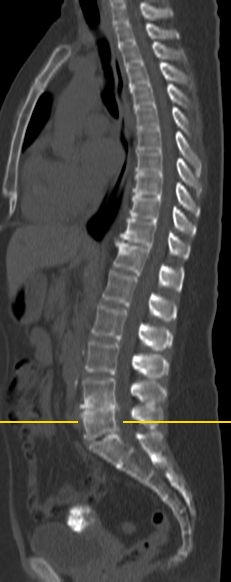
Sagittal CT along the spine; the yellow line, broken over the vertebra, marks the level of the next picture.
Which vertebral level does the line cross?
Level: L5.
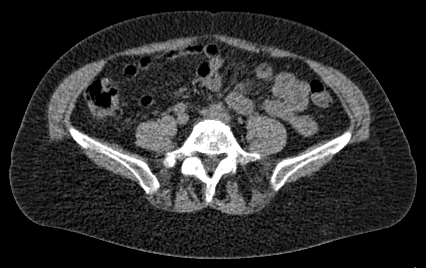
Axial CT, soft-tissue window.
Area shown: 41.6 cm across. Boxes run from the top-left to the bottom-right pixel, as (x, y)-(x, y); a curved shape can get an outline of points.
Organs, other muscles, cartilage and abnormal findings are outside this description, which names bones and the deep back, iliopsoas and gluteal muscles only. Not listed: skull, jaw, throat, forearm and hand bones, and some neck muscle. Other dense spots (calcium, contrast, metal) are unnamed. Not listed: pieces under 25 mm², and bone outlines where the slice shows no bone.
On this slice:
L5: outline (206, 120) (219, 121) (227, 126) (243, 152) (259, 157) (244, 163) (231, 157) (228, 160) (230, 170) (219, 177) (210, 200) (206, 199) (208, 184) (195, 174) (186, 174) (186, 169) (194, 161) (199, 161) (205, 177) (210, 180) (219, 164) (229, 157) (228, 152) (189, 152) (178, 157) (168, 154) (181, 149) (194, 127)
Left iliac bone: outline (348, 131) (350, 137) (338, 151) (309, 160) (292, 171) (278, 190) (272, 188) (271, 177) (280, 161) (307, 154)
Right iliac bone: outline (69, 127) (120, 154) (144, 161) (159, 187) (153, 193) (146, 193) (139, 178) (127, 166) (90, 146) (80, 145) (69, 133)
Sacrum: (165, 157)-(175, 166) and (182, 161)-(189, 168)
Left paraspinal muscles: (217, 180)-(265, 213)
Right paraspinal muscles: (157, 174)-(204, 210)
Left gluteus medius: (292, 161)-(324, 180)
Right gluteus medius: outline (82, 149) (91, 149) (118, 161) (133, 174) (133, 179) (126, 179) (89, 162) (80, 153)
Left psoas muscle: (245, 117)-(284, 153)
Right psoas muscle: (135, 117)-(176, 150)